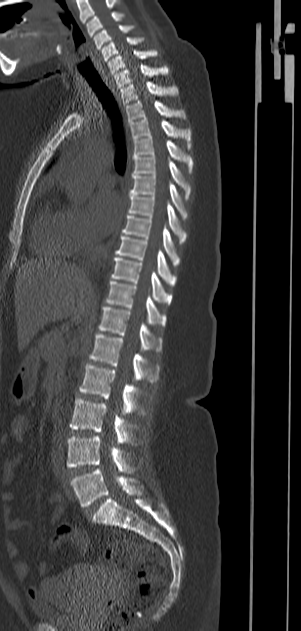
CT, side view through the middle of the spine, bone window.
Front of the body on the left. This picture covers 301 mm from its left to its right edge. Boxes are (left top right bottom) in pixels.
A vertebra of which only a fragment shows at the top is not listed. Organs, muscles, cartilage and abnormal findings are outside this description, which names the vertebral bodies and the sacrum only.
Vertebral levels from the top down:
- C2: (75 0 94 22) (only partly shown)
- C3: (87 19 101 31)
- C4: (95 32 108 45)
- C5: (102 45 115 56)
- C6: (108 58 122 71)
- C7: (114 73 129 84)
- T1: (121 88 136 100)
- T2: (127 104 143 117)
- T3: (131 121 148 137)
- T4: (134 138 152 154)
- T5: (135 157 153 173)
- T6: (133 176 153 194)
- T7: (131 197 153 215)
- T8: (125 218 150 236)
- T9: (119 237 145 258)
- T10: (114 260 141 280)
- T11: (108 282 134 306)
- T12: (101 309 128 332)
- L1: (92 335 121 363)
- L2: (81 366 113 395)
- L3: (71 401 106 429)
- L4: (67 438 100 466)
- L5: (72 471 106 504)
- Sacrum and coccyx: (92 497 183 621)